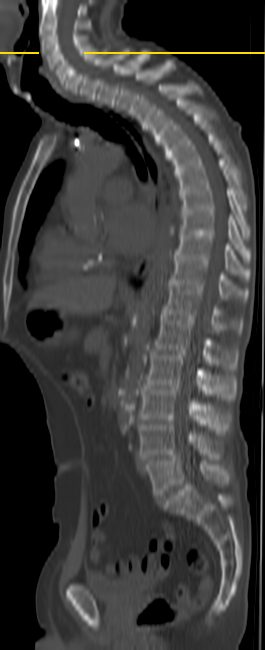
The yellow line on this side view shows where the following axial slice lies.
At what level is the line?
The slice is at C4.
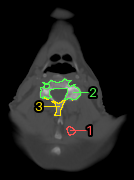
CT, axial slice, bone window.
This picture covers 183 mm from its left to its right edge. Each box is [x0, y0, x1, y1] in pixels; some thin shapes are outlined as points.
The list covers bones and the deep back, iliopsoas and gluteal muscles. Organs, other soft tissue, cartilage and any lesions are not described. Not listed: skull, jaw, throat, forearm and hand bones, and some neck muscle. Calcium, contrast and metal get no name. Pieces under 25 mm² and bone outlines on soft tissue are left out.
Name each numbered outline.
1: left deep back muscles (part)
2: C4 vertebra
3: C5 vertebra
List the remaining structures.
Part of C3: [56, 75, 60, 77]
Part of C6: [58, 116, 61, 123]
Part of C7: [55, 132, 60, 138]
Part of T1: [52, 147, 59, 154]
Right deep back muscles (part): [43, 125, 49, 132]